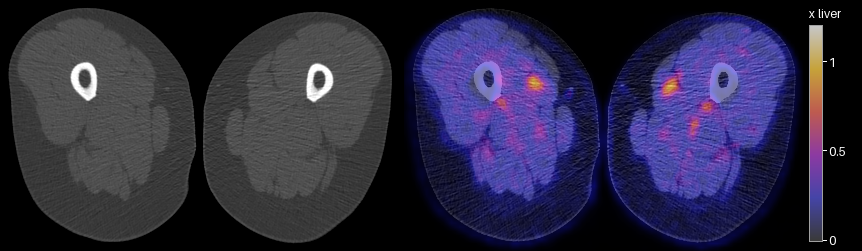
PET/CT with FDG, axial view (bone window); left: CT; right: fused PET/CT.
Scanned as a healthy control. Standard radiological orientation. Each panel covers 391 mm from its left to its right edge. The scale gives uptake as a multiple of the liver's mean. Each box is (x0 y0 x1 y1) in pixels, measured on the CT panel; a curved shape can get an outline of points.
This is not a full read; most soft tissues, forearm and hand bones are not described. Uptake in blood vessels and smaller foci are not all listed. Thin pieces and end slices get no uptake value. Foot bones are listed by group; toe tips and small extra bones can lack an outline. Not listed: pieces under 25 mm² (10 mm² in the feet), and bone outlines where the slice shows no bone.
Thigh level.
| Structure | Location | Uptake |
|---|---|---|
| left femur | (305 62 333 102) | mean uptake 0.2 times the liver's |
| right femur | (69 60 97 101) | mean uptake 0.2 times the liver's |